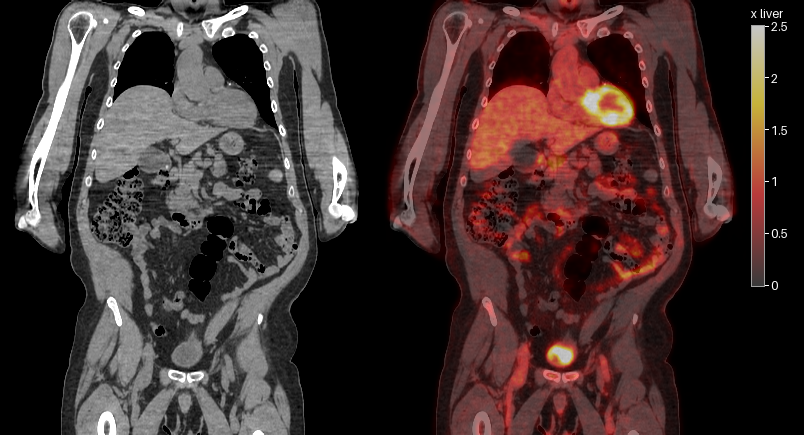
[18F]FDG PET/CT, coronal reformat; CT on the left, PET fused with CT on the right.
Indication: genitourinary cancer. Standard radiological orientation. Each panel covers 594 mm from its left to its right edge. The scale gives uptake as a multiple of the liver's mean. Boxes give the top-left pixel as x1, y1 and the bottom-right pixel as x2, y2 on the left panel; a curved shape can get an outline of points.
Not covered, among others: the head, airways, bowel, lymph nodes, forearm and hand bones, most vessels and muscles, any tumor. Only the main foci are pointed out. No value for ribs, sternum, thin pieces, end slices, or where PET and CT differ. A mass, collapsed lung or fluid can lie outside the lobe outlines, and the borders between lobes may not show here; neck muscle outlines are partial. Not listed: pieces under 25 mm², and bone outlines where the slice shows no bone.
The plane lies in the middle of the trunk.
Bladder, x1=172 y1=338 x2=201 y2=367, peak above the display maximum of 2.5 x liver. Gallbladder x1=138 y1=149 x2=162 y2=173: about 0.3 x liver. Liver, x1=96 y1=86 x2=222 y2=182, mean uptake on this slice 1.0 times the whole liver's mean. Middle lobe of the right lung x1=115 y1=69 x2=173 y2=99: about 0.3 x liver. Upper lobe of the left lung x1=212 y1=37 x2=274 y2=126: about 0.2 x liver. Upper lobe of the right lung, x1=120 y1=34 x2=173 y2=75, about 0.2 x liver. Pancreas x1=171 y1=154 x2=200 y2=208 and x1=210 y1=154 x2=225 y2=178 and x1=206 y1=151 x2=211 y2=153: about 0.5 x liver. Spleen: x1=269 y1=170 x2=281 y2=182. Stomach with its contents, x1=218 y1=133 x2=243 y2=156, about 0.7 x liver. Heart muscle outline 222,86 232,86 249,92 255,103 256,111 255,121 251,125 244,128 233,128 232,126 215,123 209,119 204,103 211,99 214,89: about 1.8 x liver. The right atrium is at x1=170 y1=82 x2=197 y2=118, about 0.9 x liver. The left ventricle is at x1=216 y1=92 x2=250 y2=122 and x1=205 y1=95 x2=210 y2=102, about 1.6 x liver. Right ventricle at x1=197 y1=103 x2=208 y2=121. Aorta x1=177 y1=47 x2=206 y2=102: about 0.9 x liver. Left external iliac or femoral artery x1=224 y1=353 x2=234 y2=380: about 0.8 x liver. The right femoral artery is at x1=136 y1=371 x2=143 y2=383. The right external iliac or femoral artery is at x1=144 y1=343 x2=150 y2=356. Left femoral vein: x1=221 y1=366 x2=227 y2=383. Right external iliac or femoral vein x1=143 y1=352 x2=153 y2=383: about 0.9 x liver. Portal or splenic vein at outline 205,160 209,161 210,166 208,166 206,169 202,171 202,176 200,179 194,181 194,176 197,171 203,169 203,163 and x1=171 y1=139 x2=177 y2=145. Pulmonary trunk, x1=205 y1=67 x2=222 y2=90, about 0.9 x liver. Right gluteus medius at x1=89 y1=334 x2=99 y2=352. Right gluteus minimus: x1=108 y1=313 x2=113 y2=324. Left iliopsoas muscle: x1=238 y1=331 x2=255 y2=370. Right iliopsoas muscle, x1=116 y1=313 x2=143 y2=384, about 0.3 x liver. Left pubic bone near the pubic tubercle, x1=187 y1=371 x2=203 y2=383, about 0.9 x liver. Left iliac bone: x1=257 y1=313 x2=262 y2=323. The right iliac bone is at x1=107 y1=296 x2=120 y2=326, about 0.6 x liver. The right pubis is at x1=168 y1=369 x2=184 y2=381, about 0.9 x liver. The left clavicle is at outline 240,6 247,7 243,14 221,22 213,36 209,37 206,34 203,28 204,21 222,18, about 0.5 x liver. Right clavicle x1=129 y1=6 x2=143 y2=15 and x1=177 y1=23 x2=182 y2=36: about 0.4 x liver. Left femur: x1=252 y1=429 x2=263 y2=434. Right femur x1=97 y1=410 x2=115 y2=434: about 0.4 x liver. The left humerus is at x1=329 y1=155 x2=346 y2=216, about 0.2 x liver. Right humerus outline 79,10 90,12 96,21 96,25 90,29 80,48 61,115 44,160 37,183 39,219 33,225 26,220 26,214 32,208 29,200 29,173 32,157 48,126 57,94 68,71 72,53 72,38 68,30 68,22 74,13: about 0.2 x liver. Right scapula: x1=104 y1=19 x2=107 y2=22. The right ribs are at x1=133 y1=31 x2=139 y2=37 and x1=122 y1=44 x2=127 y2=50 and x1=115 y1=62 x2=120 y2=68 and x1=111 y1=78 x2=116 y2=85 and x1=107 y1=97 x2=111 y2=106 and x1=97 y1=119 x2=103 y2=128 and x1=91 y1=149 x2=96 y2=159 and x1=85 y1=176 x2=90 y2=185. Left ribs at x1=222 y1=26 x2=234 y2=37 and x1=250 y1=32 x2=256 y2=37 and x1=260 y1=44 x2=266 y2=52 and x1=264 y1=62 x2=270 y2=69 and x1=267 y1=78 x2=273 y2=87 and x1=272 y1=101 x2=276 y2=112 and x1=280 y1=124 x2=285 y2=135 and x1=285 y1=158 x2=289 y2=167 and x1=289 y1=186 x2=293 y2=195.
Increased uptake in or close to the bladder lies at x1=174 y1=347 x2=196 y2=362; peak above the display maximum of 2.5 x liver.